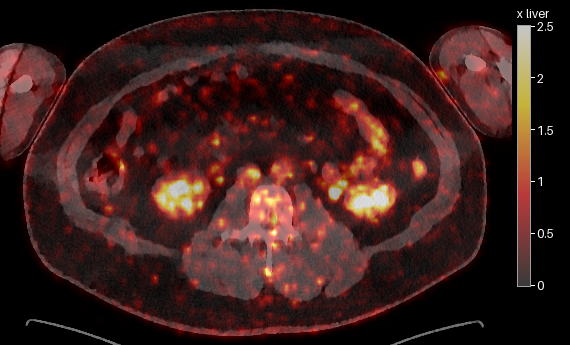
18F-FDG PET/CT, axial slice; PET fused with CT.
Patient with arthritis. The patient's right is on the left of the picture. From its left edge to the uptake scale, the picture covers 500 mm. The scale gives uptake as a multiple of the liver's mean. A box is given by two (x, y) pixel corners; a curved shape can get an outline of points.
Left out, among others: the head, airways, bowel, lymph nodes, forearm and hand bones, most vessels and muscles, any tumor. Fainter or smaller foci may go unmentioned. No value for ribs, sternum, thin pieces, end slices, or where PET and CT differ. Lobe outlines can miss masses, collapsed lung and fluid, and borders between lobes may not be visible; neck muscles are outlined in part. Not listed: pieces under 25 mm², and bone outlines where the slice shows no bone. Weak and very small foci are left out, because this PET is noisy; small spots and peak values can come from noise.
Abdominal level.
Left kidney, (345, 181)-(397, 215), mean uptake 2.5 times the liver's. The right kidney is at (152, 170)-(209, 215), mean uptake 1.9 times the liver's. Aorta, (272, 161)-(289, 178), mean uptake 1.0 times the liver's. The inferior vena cava is at (236, 164)-(257, 181), mean uptake 1.3 times the liver's. The left deep back muscles are at (275, 237)-(360, 296), mean uptake 0.3 times the liver's. Right deep back muscles, (186, 242)-(263, 295), mean uptake 0.2 times the liver's. Left psoas (294, 185)-(325, 227): mean uptake 0.3 times the liver's. Right psoas (217, 188)-(247, 224): mean uptake 0.2 times the liver's. Vertebra, outline (261, 185) (284, 188) (292, 204) (292, 233) (286, 240) (278, 238) (271, 245) (269, 276) (265, 275) (267, 244) (263, 238) (256, 237) (252, 241) (249, 235) (241, 238) (232, 235) (225, 240) (221, 237) (224, 231) (235, 233) (249, 224) (252, 196), mean uptake 1.0 times the liver's.
Increased uptake in or close to the left kidney lies at (329, 188)-(340, 198), (339, 181)-(346, 186) and (352, 186)-(387, 211); brightest of these: peak above 2.5 times the liver's mean, the top of the scale. Increased uptake in or close to the right kidney lies at (159, 193)-(166, 203), (167, 181)-(190, 198) and (181, 197)-(191, 210); highest among them: peak above 2.5 times the liver's mean, the top of the scale.